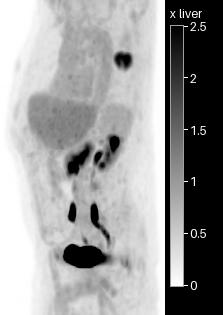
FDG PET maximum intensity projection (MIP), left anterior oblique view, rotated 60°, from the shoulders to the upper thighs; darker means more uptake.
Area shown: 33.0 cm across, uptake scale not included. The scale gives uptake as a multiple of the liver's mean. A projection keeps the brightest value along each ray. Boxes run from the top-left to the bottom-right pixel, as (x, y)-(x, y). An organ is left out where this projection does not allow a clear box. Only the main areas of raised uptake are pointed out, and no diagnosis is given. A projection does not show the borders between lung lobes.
| Structure | Location | Uptake |
|---|---|---|
| liver | (25, 93)-(100, 158) | projected value about 1.1 x the liver's mean |
| spleen | (93, 100)-(134, 158) | projected value about 0.8 x the liver's mean |
| left kidney | (91, 129)-(126, 175) | peak over 2.5 x liver, where the scale ends |
| right kidney | (60, 139)-(96, 183) | peak over 2.5 x liver, where the scale ends |
| urinary bladder | (61, 244)-(109, 268) | peak over 2.5 x liver, where the scale ends |
A focus of increased uptake lies in the left lung field, in or next to the left lower lobe, at (113, 52)-(133, 70); peak over 2.5 x liver, where the scale ends.
Further areas of uptake project over the abdomen or pelvis at (90, 204)-(109, 240) and (67, 202)-(76, 223); brightest of these: peak over 2.5 x liver, where the scale ends.